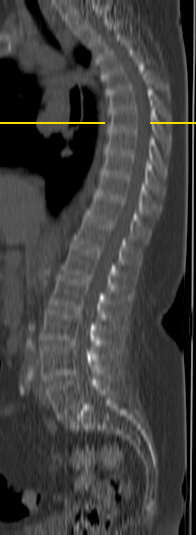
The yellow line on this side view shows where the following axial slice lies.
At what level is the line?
Level: T7.
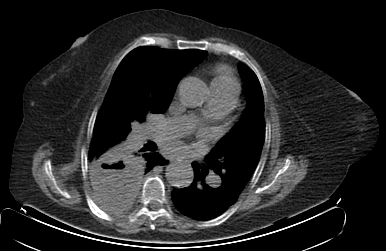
Transverse CT slice, soft-tissue window.
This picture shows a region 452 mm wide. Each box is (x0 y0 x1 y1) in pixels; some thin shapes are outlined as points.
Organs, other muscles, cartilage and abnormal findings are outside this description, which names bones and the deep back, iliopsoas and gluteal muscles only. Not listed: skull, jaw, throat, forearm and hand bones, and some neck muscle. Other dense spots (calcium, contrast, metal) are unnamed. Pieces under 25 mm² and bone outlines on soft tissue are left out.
Structures:
- T7 vertebra: (143 178 164 203) and (129 208 171 220)
- Left 4th rib: (241 56 266 99)
- Left 5th rib: (265 126 269 144)
- Left 6th rib: (252 163 262 187)
- Left 7th rib: (199 210 234 226)
- Right 5th rib: (88 112 95 135)
- Right 6th rib: (81 152 86 177)
- Right 7th rib: (88 200 111 220)
- Sternum: (176 40 210 49)
- Left scapula: (256 160 289 192)
- Right scapula: (45 161 69 196)
- Left deep back muscles: (157 218 181 228)
- Right deep back muscles: (125 216 148 228)